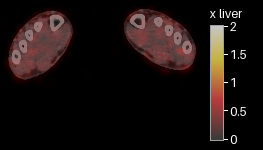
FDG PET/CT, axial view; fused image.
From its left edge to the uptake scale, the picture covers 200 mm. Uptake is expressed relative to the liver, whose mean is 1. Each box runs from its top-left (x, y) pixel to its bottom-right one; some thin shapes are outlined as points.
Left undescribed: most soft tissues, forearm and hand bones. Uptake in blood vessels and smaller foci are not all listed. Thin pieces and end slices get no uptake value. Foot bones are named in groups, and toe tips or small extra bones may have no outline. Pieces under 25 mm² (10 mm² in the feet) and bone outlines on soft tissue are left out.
The slice passes through the ankles or feet.
The left metatarsal bones are at (164, 25) to (191, 54) and (130, 14) to (145, 28) and (154, 17) to (162, 26), mean uptake 0.1 times the liver's. Right metatarsal bones outline (36, 22) (42, 23) (41, 28) (35, 31) (27, 42) (27, 48) (21, 54) (19, 62) (14, 63) (13, 51) (18, 48) (26, 31) (32, 29) and (49, 15) to (63, 31): mean uptake 0.1 times the liver's.